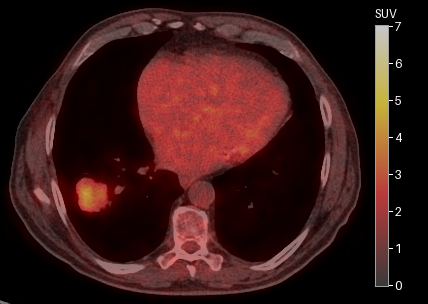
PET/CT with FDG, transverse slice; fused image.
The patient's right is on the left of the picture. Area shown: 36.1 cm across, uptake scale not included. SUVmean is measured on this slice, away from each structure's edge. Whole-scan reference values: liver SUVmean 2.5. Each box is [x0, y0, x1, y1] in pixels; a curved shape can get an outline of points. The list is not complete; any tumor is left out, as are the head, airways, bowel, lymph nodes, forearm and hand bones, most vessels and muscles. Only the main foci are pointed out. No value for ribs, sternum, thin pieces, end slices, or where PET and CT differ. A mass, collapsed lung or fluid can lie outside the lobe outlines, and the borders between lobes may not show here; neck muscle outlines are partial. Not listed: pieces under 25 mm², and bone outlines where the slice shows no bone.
Thoracic level.
Outlined structures:
- Lower lobe of the left lung: [214, 99, 322, 260]; mean SUV 0.4, well below the liver
- Lower lobe of the right lung: [56, 136, 182, 261]; mean SUV 0.5, well below the liver
- Middle lobe of the right lung: [53, 33, 172, 161]; mean SUV 0.2, well below the liver
- Upper lobe of the left lung: outline 243,45 269,47 292,60 309,80 313,98 294,110 293,94 282,71 267,56; mean SUV 0.3, well below the liver
- Heart muscle: outline 263,74 286,80 292,94 289,112 275,136 259,152 236,158 233,151 253,144 274,120 282,106 282,88 273,81 265,81 232,106 211,110 202,116 200,113 206,105 237,85; mean SUV 1.9, below the liver
- Left atrium: [157, 125, 230, 172]; mean SUV 2.3, similar to the liver
- Right atrium: [137, 56, 199, 135]; mean SUV 2.2, similar to the liver
- Left ventricle: [202, 82, 282, 152]; mean SUV 2.3, similar to the liver
- Right ventricle: [188, 54, 267, 110]; mean SUV 2.0, below the liver
- Aorta: [188, 181, 215, 207]; mean SUV 1.4, below the liver
- Left paraspinal muscles: [196, 264, 241, 283]; mean SUV 1.1
- Right paraspinal muscles: [143, 262, 187, 281]; mean SUV 1.2
- Right scapula: [35, 188, 48, 203]
- Vertebrae (parts of two levels): [159, 207, 222, 269] and [186, 265, 193, 273]; mean SUV 1.7
- Right ribs: [73, 45, 92, 67] and [46, 117, 55, 155] and [53, 181, 67, 226] and [97, 261, 144, 272]
- Left ribs: [275, 38, 297, 59] and [320, 96, 330, 127] and [320, 154, 329, 187] and outline 305,230 307,230 306,233 298,246 276,266 269,269 250,267 270,261
Focal uptake in the chest, right of the midline, at [81, 187, 92, 205]: SUV up to 4.3 here.